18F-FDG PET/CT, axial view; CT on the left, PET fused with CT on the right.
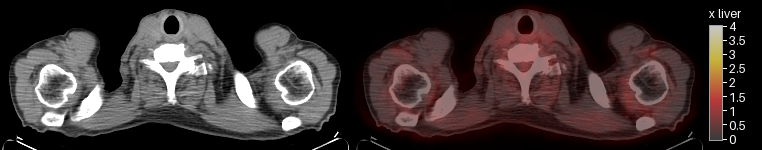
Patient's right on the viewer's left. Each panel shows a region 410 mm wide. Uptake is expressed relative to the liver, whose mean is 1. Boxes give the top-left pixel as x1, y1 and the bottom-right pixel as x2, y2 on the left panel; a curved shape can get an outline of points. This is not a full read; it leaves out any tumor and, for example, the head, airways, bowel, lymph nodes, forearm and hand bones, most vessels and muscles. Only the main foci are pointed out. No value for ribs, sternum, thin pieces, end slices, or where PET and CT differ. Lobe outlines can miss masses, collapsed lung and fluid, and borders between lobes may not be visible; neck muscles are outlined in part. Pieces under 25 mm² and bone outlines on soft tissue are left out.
Lower neck.
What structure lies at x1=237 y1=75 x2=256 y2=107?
Left clavicle, about 0.3 x liver.
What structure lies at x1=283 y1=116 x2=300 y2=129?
Left scapula.
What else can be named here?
Right lobe of the thyroid: x1=153 y1=28 x2=160 y2=39
Right humerus: x1=36 y1=64 x2=75 y2=108; about 0.3 x liver
Vertebrae (parts of three levels): x1=155 y1=44 x2=182 y2=57 and outline 180,48 185,58 196,55 201,57 193,60 192,68 178,75 173,87 175,102 172,103 169,101 168,87 163,76 141,60 155,61 155,53 170,58 and x1=193 y1=64 x2=206 y2=74
Left lobe of the thyroid: x1=186 y1=30 x2=189 y2=36
Right clavicle: x1=73 y1=89 x2=100 y2=119
Left humerus: x1=275 y1=61 x2=314 y2=104; about 0.2 x liver
Right paraspinal muscles (part): x1=141 y1=78 x2=163 y2=101; about 0.4 x liver
Left paraspinal muscles (part): x1=178 y1=80 x2=199 y2=105; about 0.5 x liver
Right scapula: x1=42 y1=109 x2=64 y2=125; about 0.4 x liver